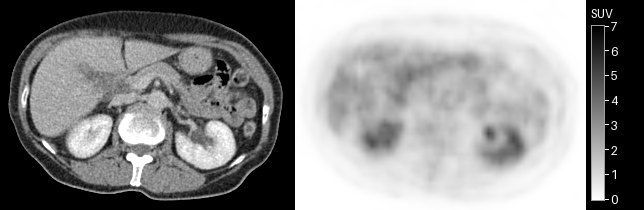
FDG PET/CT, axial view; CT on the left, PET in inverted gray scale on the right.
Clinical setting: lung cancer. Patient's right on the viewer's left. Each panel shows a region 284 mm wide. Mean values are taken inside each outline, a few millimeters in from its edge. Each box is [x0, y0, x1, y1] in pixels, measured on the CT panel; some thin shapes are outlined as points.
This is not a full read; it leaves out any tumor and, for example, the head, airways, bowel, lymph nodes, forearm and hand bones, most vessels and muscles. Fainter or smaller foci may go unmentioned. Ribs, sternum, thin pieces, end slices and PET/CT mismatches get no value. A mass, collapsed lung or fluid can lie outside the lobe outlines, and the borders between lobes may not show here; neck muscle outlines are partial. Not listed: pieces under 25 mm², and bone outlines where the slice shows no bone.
Abdomen.
[{"structure": "gallbladder", "location": "[78, 64, 98, 83]"}, {"structure": "left kidney", "location": "[176, 120, 235, 168]", "uptake": "SUVmean 3.3"}, {"structure": "right kidney", "location": "[65, 114, 112, 157]", "uptake": "SUVmean 3.6"}, {"structure": "liver", "location": "[30, 37, 175, 136]", "uptake": "SUVmean 2.2"}, {"structure": "pancreas", "location": "[122, 61, 181, 88]", "uptake": "SUVmean 2.2"}, {"structure": "stomach", "location": "[178, 48, 211, 73]", "uptake": "SUVmean 1.7"}, {"structure": "aorta", "location": "[148, 91, 166, 108]", "uptake": "SUVmean 1.9"}, {"structure": "inferior vena cava", "location": "[112, 94, 134, 105]"}, {"structure": "portal and splenic vein", "location": "[135, 74, 154, 88]"}, {"structure": "left deep back muscles", "location": "[144, 163, 200, 190]", "uptake": "SUVmean 0.9"}, {"structure": "right deep back muscles", "location": "[75, 158, 131, 184]", "uptake": "SUVmean 0.8"}, {"structure": "left psoas", "location": "[164, 134, 171, 151]"}, {"structure": "right psoas", "location": "[112, 129, 118, 145]"}, {"structure": "vertebra", "location": "[119, 115, 163, 143] and [127, 154, 151, 185]"}, {"structure": "right ribs", "location": "[22, 86, 27, 103] and [42, 140, 54, 153]"}, {"structure": "left ribs", "location": "[262, 106, 266, 119] and [232, 155, 244, 165]"}]
Increased uptake in or close to the left kidney lies at [191, 129, 198, 137] and [214, 133, 226, 152]; highest among them: peak SUV 4.9 in this picture. Increased uptake in or close to the right kidney lies at [71, 135, 84, 147] and [87, 125, 98, 144]; highest among them: peak SUV 4.8 in this picture.